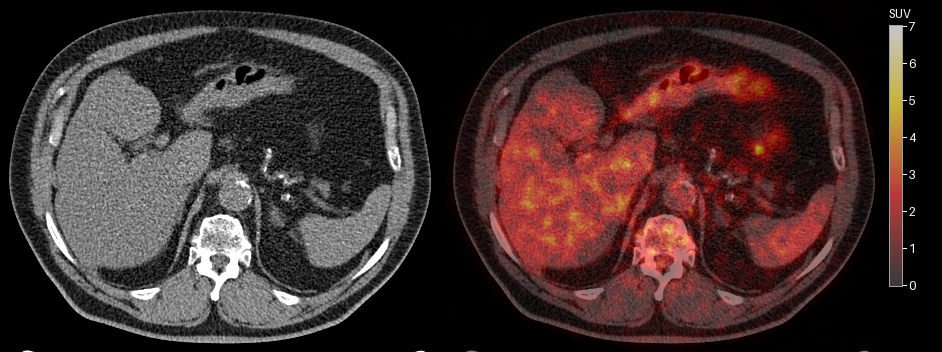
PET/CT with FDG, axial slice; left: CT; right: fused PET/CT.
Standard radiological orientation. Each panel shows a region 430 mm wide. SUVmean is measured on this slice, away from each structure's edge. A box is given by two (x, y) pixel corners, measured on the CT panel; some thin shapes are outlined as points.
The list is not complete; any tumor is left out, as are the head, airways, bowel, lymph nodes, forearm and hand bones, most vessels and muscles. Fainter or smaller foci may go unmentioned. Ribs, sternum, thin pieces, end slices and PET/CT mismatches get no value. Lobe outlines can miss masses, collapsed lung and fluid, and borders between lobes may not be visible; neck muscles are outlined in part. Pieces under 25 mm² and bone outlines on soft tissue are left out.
Abdomen.
Left adrenal gland: (270, 202)-(281, 224). The right adrenal gland is at (176, 201)-(184, 221) and (187, 185)-(192, 194). Liver, (54, 70)-(210, 267) and (181, 105)-(207, 124), SUVmean about 2.1. Pancreas: (311, 179)-(329, 197). The spleen is at (299, 185)-(389, 266), SUVmean about 1.8, similar to the liver. Stomach, (188, 62)-(292, 109), SUVmean about 2.3; within 1 cm of its outline or inside it: peak SUV 4.3 in this picture. Aorta, (219, 179)-(252, 211), SUVmean about 1.8, similar to the liver. Inferior vena cava (181, 161)-(206, 183): SUVmean about 2.3, similar to the liver. Portal and splenic vein at (131, 148)-(155, 163) and (304, 188)-(326, 207) and (156, 133)-(169, 147). Left deep back muscles, (222, 278)-(289, 323), SUVmean about 0.9. Right deep back muscles, (142, 275)-(209, 320), SUVmean about 0.9. The vertebrae (parts of two levels) are at (196, 215)-(249, 271) and outline (199, 268) (210, 270) (218, 276) (222, 273) (237, 272) (237, 277) (225, 278) (218, 287) (218, 298) (214, 300) (211, 298) (211, 292) (216, 286) (216, 279) (201, 274), SUVmean about 2.7. Right ribs at (47, 212)-(72, 260) and (189, 247)-(197, 263) and (131, 288)-(158, 298). Left ribs at (388, 147)-(400, 169) and (355, 239)-(389, 277) and (241, 251)-(250, 265) and (274, 292)-(298, 303).